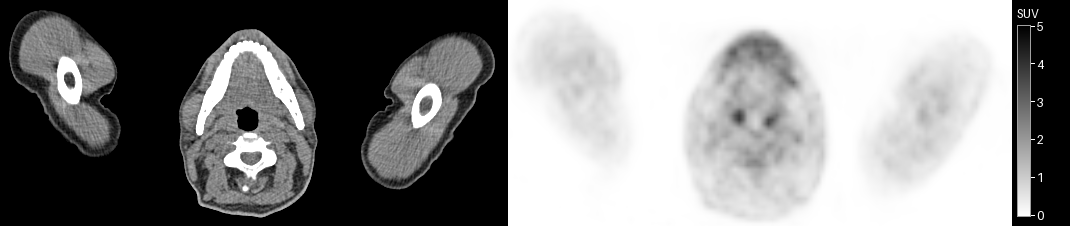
FDG PET/CT, transverse slice; CT on the left, PET in inverted gray scale on the right.
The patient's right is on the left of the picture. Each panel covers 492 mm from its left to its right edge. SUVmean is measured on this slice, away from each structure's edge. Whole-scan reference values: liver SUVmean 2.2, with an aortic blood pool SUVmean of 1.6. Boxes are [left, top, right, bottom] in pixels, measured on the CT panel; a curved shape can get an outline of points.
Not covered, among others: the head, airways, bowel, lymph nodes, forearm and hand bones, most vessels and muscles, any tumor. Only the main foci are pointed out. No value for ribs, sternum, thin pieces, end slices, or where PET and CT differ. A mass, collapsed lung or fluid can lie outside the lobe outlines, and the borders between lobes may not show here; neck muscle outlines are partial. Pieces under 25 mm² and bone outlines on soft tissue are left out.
Level of the upper cervical spine.
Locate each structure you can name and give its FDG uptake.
[{"structure": "left humerus", "location": "[411, 84, 440, 128]", "uptake": "SUVmean 1.1"}, {"structure": "right humerus", "location": "[58, 57, 82, 105]", "uptake": "SUVmean 0.9"}, {"structure": "cervical vertebrae (parts of two levels)", "location": "[244, 134, 255, 136] and [224, 137, 275, 178]", "uptake": "SUVmean 1.6"}]
A focus of increased uptake lies at the level of the upper neck, right of the midline, in front of the spine, at [226, 111, 235, 122]; peak SUV 3.8 in this picture. A focus of increased uptake lies at the level of the upper neck, left of the midline, in front of the spine, at [258, 117, 265, 125]; peak SUV 3.5 in this picture.